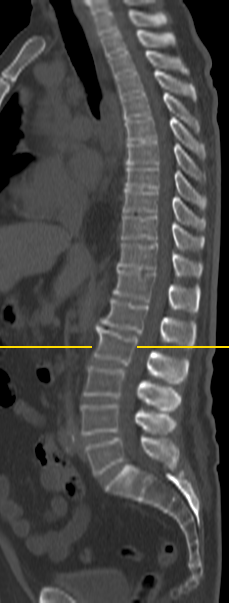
The yellow line on this side view shows where the following axial slice lies.
The slice is at L2.
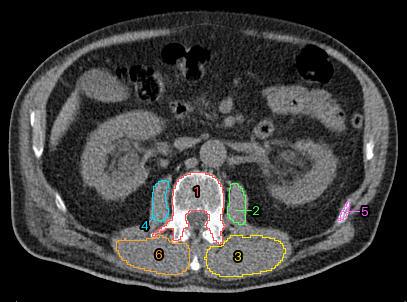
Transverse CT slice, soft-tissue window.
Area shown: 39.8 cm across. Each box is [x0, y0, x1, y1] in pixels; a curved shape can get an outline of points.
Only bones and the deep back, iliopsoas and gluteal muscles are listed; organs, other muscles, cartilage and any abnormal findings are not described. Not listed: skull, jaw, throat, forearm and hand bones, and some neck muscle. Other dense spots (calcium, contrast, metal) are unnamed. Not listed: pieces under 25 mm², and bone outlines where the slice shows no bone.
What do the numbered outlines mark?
1: L2 vertebra
2: left psoas
3: left deep back muscles
4: right psoas
5: left 11th rib
6: right deep back muscles
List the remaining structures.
Part of L1: [192, 257, 198, 268] and [203, 231, 211, 240] and [183, 232, 189, 239]
Left 10th rib: [367, 148, 372, 157]
Right 10th rib: [33, 148, 41, 156]
Right 11th rib: [56, 194, 65, 208]